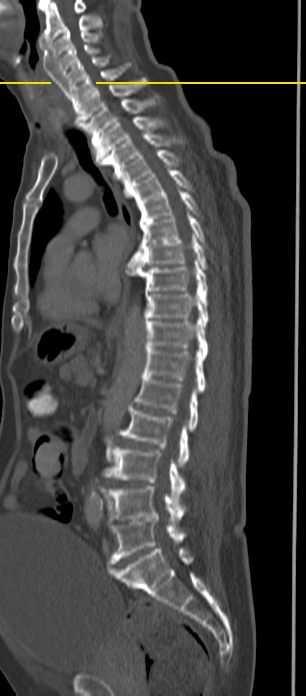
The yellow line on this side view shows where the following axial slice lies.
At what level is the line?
Level: C5.
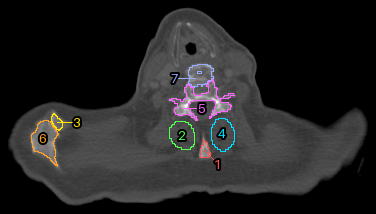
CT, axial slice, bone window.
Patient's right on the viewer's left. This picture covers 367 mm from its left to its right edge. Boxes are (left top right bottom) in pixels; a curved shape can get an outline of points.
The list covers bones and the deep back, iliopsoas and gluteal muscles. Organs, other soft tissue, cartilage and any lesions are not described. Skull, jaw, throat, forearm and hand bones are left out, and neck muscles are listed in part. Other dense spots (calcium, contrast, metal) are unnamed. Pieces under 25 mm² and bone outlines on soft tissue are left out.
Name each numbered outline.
1: C7 vertebra
2: right deep back muscles (part)
3: right clavicle
4: left deep back muscles (part)
5: C6 vertebra
6: right scapula
7: C5 vertebra